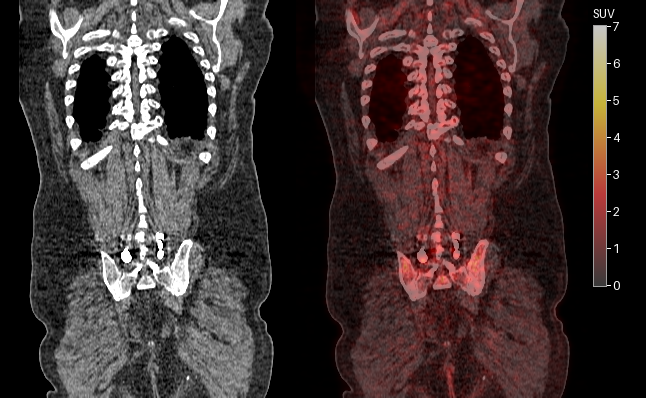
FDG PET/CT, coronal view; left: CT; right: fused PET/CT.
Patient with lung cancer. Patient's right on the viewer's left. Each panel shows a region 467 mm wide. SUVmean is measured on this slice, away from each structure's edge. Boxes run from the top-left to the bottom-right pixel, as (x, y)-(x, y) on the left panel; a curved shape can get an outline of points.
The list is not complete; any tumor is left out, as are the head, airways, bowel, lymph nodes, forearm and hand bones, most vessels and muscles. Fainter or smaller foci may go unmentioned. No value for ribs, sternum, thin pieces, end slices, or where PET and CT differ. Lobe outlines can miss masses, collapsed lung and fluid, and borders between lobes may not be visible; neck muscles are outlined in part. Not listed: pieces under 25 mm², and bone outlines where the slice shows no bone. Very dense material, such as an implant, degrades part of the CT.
The plane lies in the back part of the trunk.
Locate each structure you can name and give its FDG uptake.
| Structure | Location | Uptake |
|---|---|---|
| lower lobe of the left lung | (157, 36)-(207, 138) | mean SUV 0.6 |
| lower lobe of the right lung | (73, 56)-(110, 140) | mean SUV 0.6 |
| left paraspinal muscles | (141, 141)-(190, 245) and (136, 0)-(158, 35) | mean SUV 0.9 |
| right paraspinal muscles | (82, 131)-(138, 267) and (107, 2)-(130, 42) | mean SUV 0.8 |
| left gluteus maximus | (177, 268)-(251, 397) | mean SUV 0.7 |
| right gluteus maximus | (58, 268)-(124, 397) | mean SUV 0.6 |
| left gluteus medius | (189, 244)-(207, 275) | mean SUV 0.6 |
| left iliac bone | (171, 238)-(191, 294) | mean SUV 2.2 |
| right iliac bone | (101, 252)-(119, 299) | mean SUV 2.0 |
| sacrum | (146, 259)-(172, 292) and (119, 261)-(142, 297) and (136, 276)-(154, 288) | mean SUV 1.8 |
| left scapula | outline (221, 0) (227, 0) (227, 1) (226, 5) (224, 6) (223, 12) (221, 13) (221, 16) (218, 19) (215, 26) (214, 33) (220, 51) (220, 61) (218, 66) (218, 70) (216, 72) (214, 72) (212, 68) (217, 63) (218, 51) (213, 40) (213, 26) (210, 23) (205, 22) (204, 20) (200, 20) (199, 18) (194, 18) (193, 15) (191, 14) (191, 11) (193, 11) (195, 15) (198, 15) (199, 17) (204, 19) (205, 21) (211, 21) (212, 19) (216, 18) (219, 12) (219, 9) (221, 5) | - |
| right scapula | outline (51, 11) (55, 13) (63, 30) (71, 28) (78, 22) (78, 19) (81, 19) (77, 31) (66, 41) (65, 57) (63, 57) (62, 53) (62, 41) (54, 35) (51, 29) | mean SUV 0.8 |
| vertebrae (parts of 17 levels) | (131, 0)-(135, 5) and (131, 11)-(134, 20) and (131, 24)-(135, 33) and (112, 30)-(118, 37) and (147, 30)-(154, 38) and (128, 36)-(141, 46) and (112, 45)-(132, 59) and (134, 45)-(152, 59) and (117, 58)-(130, 72) and (137, 58)-(148, 68) and (120, 69)-(130, 83) and (139, 69)-(144, 82) and (122, 84)-(130, 100) and (140, 84)-(146, 97) and (140, 99)-(149, 119) and (117, 101)-(132, 121) and (119, 122)-(128, 129) and (131, 122)-(156, 138) and (148, 139)-(153, 142) and (133, 145)-(139, 155) and (135, 161)-(139, 170) and (136, 178)-(141, 192) and (138, 195)-(144, 211) and (139, 216)-(146, 226) and (135, 231)-(143, 239) and (139, 244)-(146, 258) | mean SUV 1.6 |
| right ribs | (82, 30)-(108, 40) and (98, 43)-(113, 52) and (74, 47)-(88, 57) and (107, 56)-(116, 65) and (68, 64)-(78, 74) and (112, 71)-(121, 80) and (65, 81)-(75, 89) and (113, 86)-(122, 97) and (65, 96)-(72, 106) and (112, 99)-(122, 114) and (65, 116)-(72, 127) and (109, 120)-(118, 129) and (70, 139)-(80, 149) and outline (106, 146) (110, 146) (108, 151) (98, 159) (97, 162) (86, 168) (82, 166) (82, 161) (93, 156) | - |
| left ribs | (169, 19)-(185, 25) and (156, 28)-(166, 37) and (184, 34)-(197, 42) and (152, 43)-(159, 50) and (194, 47)-(203, 55) and (149, 56)-(156, 65) and (200, 60)-(209, 68) and (147, 68)-(154, 78) and (205, 73)-(213, 82) and (147, 83)-(154, 93) and (208, 86)-(214, 97) and (148, 98)-(158, 108) and (208, 105)-(215, 115) and (154, 116)-(161, 125) and (208, 128)-(214, 138) and (157, 135)-(166, 144) and (200, 152)-(210, 160) | - |